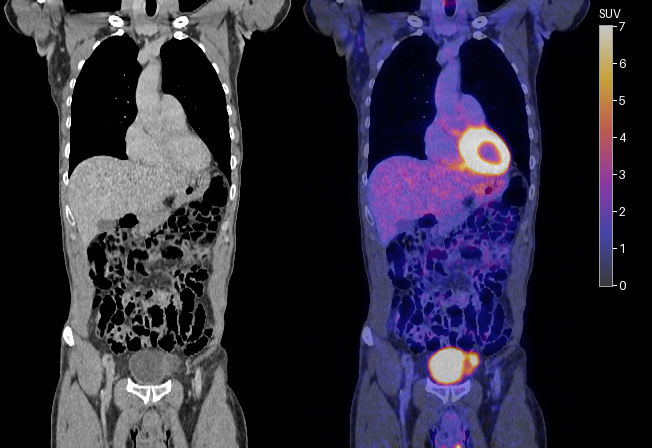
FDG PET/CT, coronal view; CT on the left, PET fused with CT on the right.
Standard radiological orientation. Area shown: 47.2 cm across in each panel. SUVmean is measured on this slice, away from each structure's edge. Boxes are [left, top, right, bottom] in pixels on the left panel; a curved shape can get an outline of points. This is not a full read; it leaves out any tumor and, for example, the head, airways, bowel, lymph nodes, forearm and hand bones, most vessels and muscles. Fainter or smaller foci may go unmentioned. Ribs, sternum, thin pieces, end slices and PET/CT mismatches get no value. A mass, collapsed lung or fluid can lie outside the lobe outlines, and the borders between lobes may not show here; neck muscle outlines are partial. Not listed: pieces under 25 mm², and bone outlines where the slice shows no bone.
The plane lies in the front part of the trunk.
Urinary bladder, [129, 356, 165, 383], peak above SUV 7, the top of the scale. Gallbladder, [97, 219, 114, 231], SUVmean 1.7, below the liver. The liver is at [68, 156, 191, 246], SUVmean 2.4. Left lower lobe, [211, 135, 229, 179], SUVmean 0.3, well below the liver. Right lower lobe, [68, 129, 126, 175], SUVmean 0.4, well below the liver. Right middle lobe, [70, 112, 133, 147], SUVmean 0.4, well below the liver. Left upper lobe [159, 39, 228, 147]: SUVmean 0.3, well below the liver. The right upper lobe is at [71, 34, 140, 123], SUVmean 0.3, well below the liver. The pancreas is at [139, 212, 168, 233], SUVmean 1.6, below the liver. The stomach is at outline 200,172 205,172 210,176 207,188 201,196 184,201 176,209 161,211 146,218 139,218 142,212 157,206 161,199 182,180, SUVmean 2.6, similar to the liver. The left thyroid lobe is at [149, 17, 156, 31]. The right thyroid lobe is at outline 134,0 139,0 140,8 143,9 144,14 148,17 148,27 145,27 140,11 134,8. Myocardium [159, 129, 212, 170]: above SUV 7, the top of the scale. Right atrium, [124, 118, 149, 158], SUVmean 1.8, below the liver. The left ventricle is at [178, 139, 207, 166], SUVmean 4.0, above the liver. The right ventricle is at [139, 137, 179, 168], SUVmean 3.1, above the liver. Aorta [135, 62, 160, 132]: SUVmean 1.8, below the liver. Left femoral artery: [195, 367, 200, 393]. Right external iliac or femoral artery at [102, 354, 107, 366]. Right femoral artery: [100, 390, 104, 398]. The right external iliac or femoral vein is at [105, 360, 114, 395], SUVmean 1.3, below the liver. Pulmonary artery, [159, 94, 187, 128], SUVmean 1.9, below the liver. Right iliopsoas, [74, 341, 102, 395], SUVmean 0.8. Left pubic bone [151, 381, 170, 400]: SUVmean 1.6. Right pubic bone, [127, 379, 149, 402], SUVmean 1.5. The right ilium is at [64, 326, 72, 344], SUVmean 1.1. The left clavicle is at [173, 17, 187, 27], SUVmean 0.9. The right clavicle is at [109, 15, 122, 27], SUVmean 0.8. Right humerus: [37, 0, 43, 1]. Right ribs: [111, 30, 123, 35] and [93, 41, 99, 50] and [78, 62, 83, 68] and [70, 81, 75, 87] and [67, 97, 70, 106] and [67, 118, 70, 128] and [65, 144, 69, 156] and [64, 172, 67, 185] and [67, 206, 73, 222]. Left ribs at [173, 32, 186, 38] and [198, 45, 204, 51] and [213, 64, 217, 72] and [222, 84, 227, 93] and [227, 107, 230, 115] and [229, 129, 233, 140] and [230, 157, 235, 170] and [230, 186, 234, 200].
Increased uptake in or close to the urinary bladder lies at [129, 347, 179, 383]; peak above SUV 7, the top of the scale.
Focal uptake in the lower neck, near the midline, at [145, 0, 147, 5]: peak SUV 3.9 in this picture.